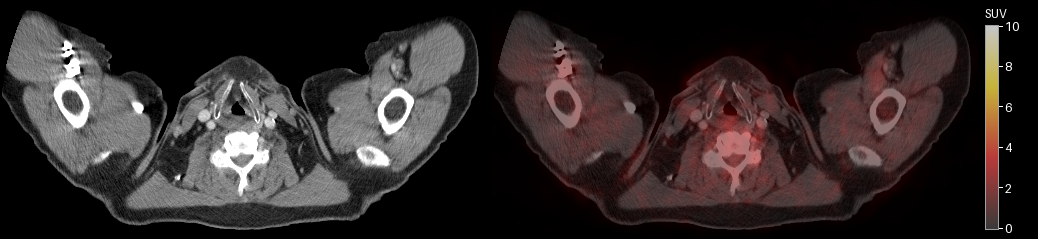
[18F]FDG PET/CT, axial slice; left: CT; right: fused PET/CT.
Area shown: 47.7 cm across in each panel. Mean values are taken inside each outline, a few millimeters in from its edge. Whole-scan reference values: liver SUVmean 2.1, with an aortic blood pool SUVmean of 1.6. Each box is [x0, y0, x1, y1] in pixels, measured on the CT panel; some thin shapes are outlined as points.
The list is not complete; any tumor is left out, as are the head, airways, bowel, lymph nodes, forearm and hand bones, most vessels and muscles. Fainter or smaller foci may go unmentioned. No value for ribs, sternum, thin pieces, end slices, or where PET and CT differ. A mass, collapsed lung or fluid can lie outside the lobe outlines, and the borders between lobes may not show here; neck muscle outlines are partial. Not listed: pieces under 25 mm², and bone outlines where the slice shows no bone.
Level of the middle cervical spine.
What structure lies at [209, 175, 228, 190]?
Right deep back muscles (part).
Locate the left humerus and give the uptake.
At [378, 88, 413, 134]; SUVmean 1.1.
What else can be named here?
Cervical vertebrae (parts of two levels): [228, 132, 257, 150] and outline 226,137 231,148 239,151 228,155 235,166 245,167 251,162 254,154 241,151 248,149 257,137 256,151 268,151 267,162 254,163 245,174 245,185 240,193 241,177 234,167 217,166 211,160 214,152 228,153 224,146; SUVmean 1.5
Right scapula: [98, 152, 108, 159]
Right humerus: [54, 75, 89, 127]; SUVmean 1.0
Left deep back muscles (part): [252, 169, 276, 191]; SUVmean 1.2
Left scapula: [358, 146, 388, 165]; SUVmean 0.7